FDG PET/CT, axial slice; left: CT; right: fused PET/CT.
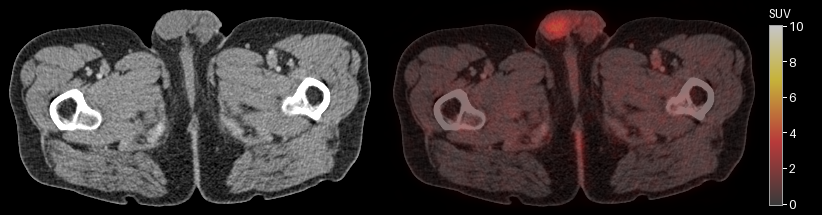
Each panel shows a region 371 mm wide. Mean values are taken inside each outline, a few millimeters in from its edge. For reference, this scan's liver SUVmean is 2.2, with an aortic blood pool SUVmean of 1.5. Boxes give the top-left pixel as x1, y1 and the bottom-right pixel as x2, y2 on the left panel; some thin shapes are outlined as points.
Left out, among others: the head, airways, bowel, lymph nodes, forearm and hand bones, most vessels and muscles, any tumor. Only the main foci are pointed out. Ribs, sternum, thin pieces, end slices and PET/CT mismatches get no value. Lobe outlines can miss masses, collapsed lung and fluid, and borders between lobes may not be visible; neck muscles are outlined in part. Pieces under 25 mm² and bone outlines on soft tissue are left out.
Level of the upper thighs, below the pelvic bones.
Left gluteus maximus, x1=233 y1=128 x2=330 y2=188, SUVmean 0.6. Right gluteus maximus x1=48 y1=143 x2=161 y2=191: SUVmean 0.5. Right ischium: x1=157 y1=124 x2=161 y2=133. Left femur x1=283 y1=77 x2=329 y2=119: SUVmean 0.9. Right femur, x1=50 y1=89 x2=100 y2=129, SUVmean 0.7.